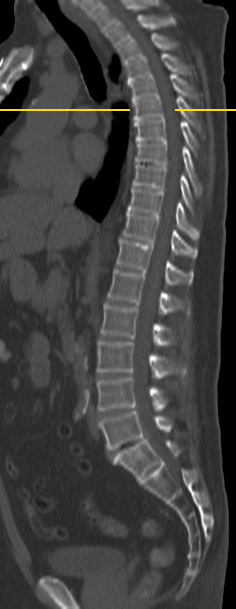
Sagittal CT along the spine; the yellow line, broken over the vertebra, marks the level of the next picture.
Level: T6.
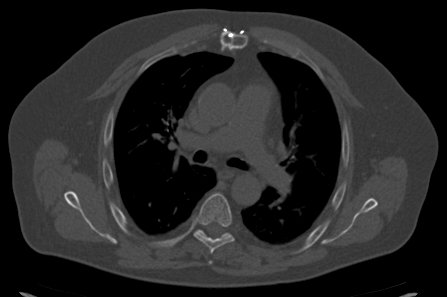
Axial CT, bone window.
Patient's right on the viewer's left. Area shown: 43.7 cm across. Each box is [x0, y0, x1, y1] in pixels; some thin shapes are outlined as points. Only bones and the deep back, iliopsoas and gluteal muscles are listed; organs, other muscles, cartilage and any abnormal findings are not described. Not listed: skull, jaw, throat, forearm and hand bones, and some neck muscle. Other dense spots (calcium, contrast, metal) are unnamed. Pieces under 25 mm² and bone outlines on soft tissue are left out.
T6 vertebra at [197, 194, 231, 227] and [194, 231, 234, 251]. The left 3rd rib is at [292, 48, 323, 80]. Left 4th rib: [343, 123, 348, 167]. Left 5th rib: [332, 183, 345, 210]. The left 6th rib is at [294, 222, 328, 253]. Right 3rd rib: [138, 52, 169, 74]. Right 4th rib at [104, 111, 113, 147]. The right 5th rib is at [103, 160, 113, 188]. Right 6th rib at [110, 203, 129, 234]. The right 7th rib is at [160, 219, 196, 247]. The sternum is at [220, 30, 247, 48]. Left scapula: outline 369,198 373,198 377,204 370,210 360,213 344,233 331,241 323,242 323,240 333,238 343,231. Right scapula: outline 68,191 76,194 80,207 90,223 101,233 111,236 115,242 92,229 80,212 67,203 64,194. The left deep back muscles are at [217, 245, 254, 267]. The right deep back muscles are at [172, 240, 206, 259].